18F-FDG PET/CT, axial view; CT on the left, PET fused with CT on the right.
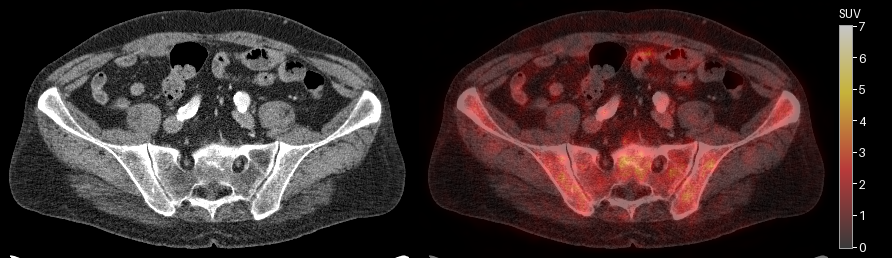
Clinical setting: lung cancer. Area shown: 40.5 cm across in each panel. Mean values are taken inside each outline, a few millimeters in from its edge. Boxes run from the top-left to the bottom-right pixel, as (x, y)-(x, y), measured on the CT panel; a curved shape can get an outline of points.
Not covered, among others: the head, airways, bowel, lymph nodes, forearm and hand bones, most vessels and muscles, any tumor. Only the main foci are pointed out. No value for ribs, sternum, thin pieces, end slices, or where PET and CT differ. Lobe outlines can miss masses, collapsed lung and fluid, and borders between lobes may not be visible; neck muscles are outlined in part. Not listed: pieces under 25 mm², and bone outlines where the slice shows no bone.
Pelvis.
The left iliac artery is at (234, 92)-(250, 111). Right iliac artery: (177, 96)-(199, 118). The left iliac vein is at (234, 110)-(254, 128). Right iliac vein at (163, 116)-(181, 132). The left deep back muscles are at (220, 206)-(247, 221), SUVmean 0.7. Right deep back muscles, (180, 206)-(206, 221), SUVmean 1.1. Left gluteus maximus (285, 182)-(333, 215): SUVmean 0.7. The right gluteus maximus is at (68, 175)-(153, 221), SUVmean 0.7. The left gluteus medius is at outline (368, 125) (374, 129) (373, 140) (358, 163) (332, 172) (302, 191) (289, 192) (292, 178) (314, 153) (338, 144), SUVmean 0.7. Right gluteus medius, outline (41, 121) (51, 122) (75, 141) (119, 165) (130, 178) (131, 189) (117, 188) (99, 175) (60, 160) (48, 148) (41, 134), SUVmean 0.9. Left iliopsoas, (258, 101)-(353, 143), SUVmean 0.9. Right iliopsoas (71, 104)-(161, 143): SUVmean 0.9. Left ilium, outline (365, 92) (378, 99) (381, 109) (378, 120) (332, 138) (308, 152) (291, 173) (279, 199) (279, 208) (265, 217) (255, 218) (251, 212) (252, 201) (274, 171) (280, 144) (313, 144) (327, 138) (348, 120), SUVmean 2.3. Right ilium outline (52, 87) (71, 117) (95, 138) (115, 145) (145, 144) (154, 177) (168, 200) (173, 202) (174, 211) (170, 215) (160, 214) (146, 203) (125, 167) (111, 152) (61, 128) (38, 109) (38, 99): SUVmean 2.2. Sacrum (149, 142)-(277, 217): SUVmean 2.4.